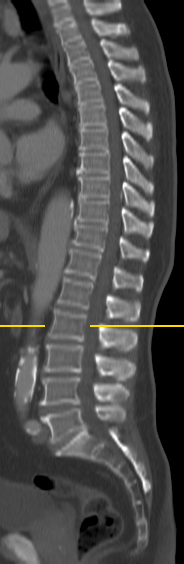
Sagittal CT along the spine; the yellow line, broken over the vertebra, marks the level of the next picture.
The slice is at L2.
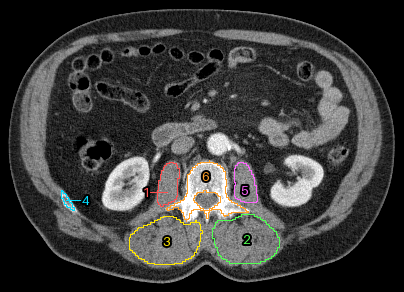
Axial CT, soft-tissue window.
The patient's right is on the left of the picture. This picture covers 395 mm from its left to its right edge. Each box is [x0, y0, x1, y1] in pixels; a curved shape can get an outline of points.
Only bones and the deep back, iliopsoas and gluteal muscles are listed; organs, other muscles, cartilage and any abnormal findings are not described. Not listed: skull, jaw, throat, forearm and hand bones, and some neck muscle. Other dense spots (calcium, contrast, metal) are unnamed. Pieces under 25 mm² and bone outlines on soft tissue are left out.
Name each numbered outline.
1: right psoas muscle
2: left paraspinal muscles
3: right paraspinal muscles
4: right rib 11
5: left psoas muscle
6: L2